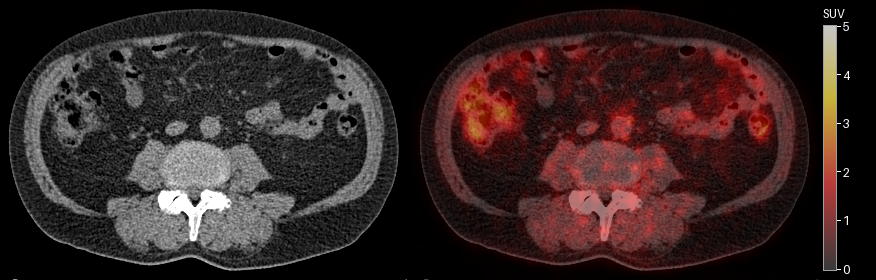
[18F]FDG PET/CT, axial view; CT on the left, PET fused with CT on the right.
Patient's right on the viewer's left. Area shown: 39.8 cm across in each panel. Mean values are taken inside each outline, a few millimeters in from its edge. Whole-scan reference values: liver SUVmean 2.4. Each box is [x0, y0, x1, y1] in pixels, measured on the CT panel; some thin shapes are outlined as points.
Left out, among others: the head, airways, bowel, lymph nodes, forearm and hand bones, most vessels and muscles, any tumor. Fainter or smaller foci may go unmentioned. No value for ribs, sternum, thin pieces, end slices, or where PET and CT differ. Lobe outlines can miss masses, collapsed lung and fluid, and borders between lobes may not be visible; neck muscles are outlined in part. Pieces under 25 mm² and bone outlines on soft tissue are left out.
The slice passes through the abdomen.
Aorta, [199, 117, 219, 136], SUVmean about 1.4, below the liver. Inferior vena cava: [165, 121, 186, 134]. Left deep back muscles [204, 203, 269, 248]: SUVmean about 0.9. Right deep back muscles [119, 204, 186, 247]: SUVmean about 0.9. The left psoas is at [231, 146, 264, 188], SUVmean about 1.0. Right psoas, [133, 141, 164, 186], SUVmean about 0.9. The vertebrae (parts of two levels) are at [159, 191, 179, 208] and [202, 191, 229, 208] and outline 202,194 221,207 208,208 202,213 196,236 191,239 188,214 183,210 171,213 168,209 175,199 183,195 194,208 201,201, SUVmean about 0.9.